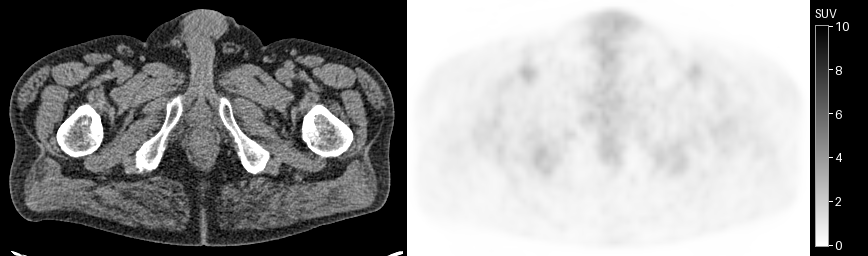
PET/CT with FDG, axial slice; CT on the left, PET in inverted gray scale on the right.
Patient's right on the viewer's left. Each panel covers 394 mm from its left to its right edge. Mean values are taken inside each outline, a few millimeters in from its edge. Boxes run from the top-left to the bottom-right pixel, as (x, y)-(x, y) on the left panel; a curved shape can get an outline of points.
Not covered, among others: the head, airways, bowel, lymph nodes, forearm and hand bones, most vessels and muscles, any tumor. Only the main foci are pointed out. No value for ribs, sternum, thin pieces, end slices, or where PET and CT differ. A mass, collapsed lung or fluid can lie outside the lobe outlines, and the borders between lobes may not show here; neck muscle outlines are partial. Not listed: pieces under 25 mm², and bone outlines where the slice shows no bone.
Pelvis.
The left gluteus maximus is at (222, 163)-(370, 227), mean SUV 0.5. The right gluteus maximus is at (34, 162)-(184, 227), mean SUV 0.5. Left iliopsoas muscle: (304, 92)-(317, 108). Right iliopsoas muscle (88, 89)-(104, 107): mean SUV 0.9. Left ischiopubic ramus and ischium, outline (222, 97) (229, 102) (238, 128) (269, 154) (263, 170) (251, 173) (242, 164) (233, 138) (219, 114) (219, 98), mean SUV 1.4. Right ischiopubic ramus and ischium, outline (179, 95) (181, 113) (164, 140) (160, 161) (155, 168) (139, 170) (136, 152) (159, 133) (167, 117) (168, 103), mean SUV 1.3. The left femur is at (301, 105)-(352, 156), mean SUV 1.1. The right femur is at (56, 105)-(103, 156), mean SUV 1.2.